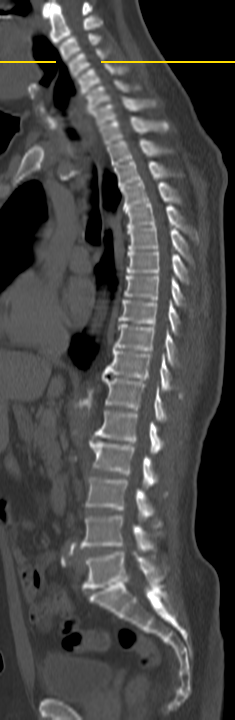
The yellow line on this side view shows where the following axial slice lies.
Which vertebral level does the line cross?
The line crosses the C4 vertebral body.
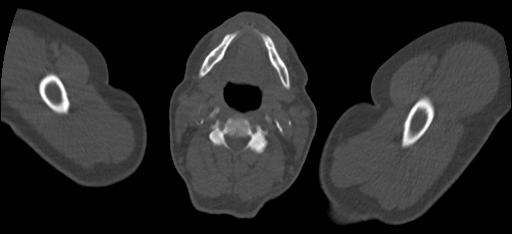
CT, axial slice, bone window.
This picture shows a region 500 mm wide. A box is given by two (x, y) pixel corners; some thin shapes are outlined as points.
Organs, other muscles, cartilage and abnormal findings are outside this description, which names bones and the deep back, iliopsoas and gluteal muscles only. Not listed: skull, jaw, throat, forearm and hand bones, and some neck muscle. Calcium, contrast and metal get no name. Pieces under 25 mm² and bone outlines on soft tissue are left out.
[{"structure": "C4 vertebra", "location": "(209, 119)-(267, 152)"}, {"structure": "left humerus", "location": "(402, 96)-(434, 148)"}, {"structure": "right humerus", "location": "(39, 73)-(69, 115)"}]